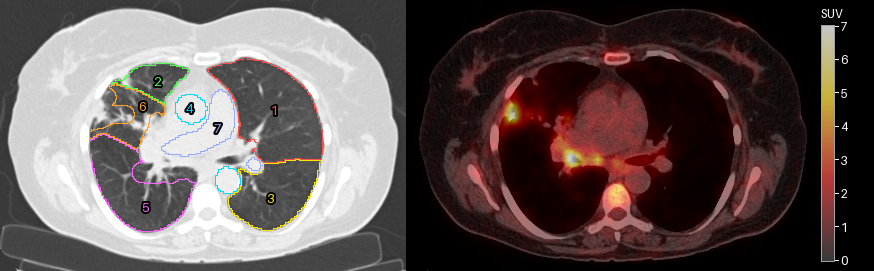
PET/CT with FDG, axial slice (lung window); CT on the left, PET fused with CT on the right.
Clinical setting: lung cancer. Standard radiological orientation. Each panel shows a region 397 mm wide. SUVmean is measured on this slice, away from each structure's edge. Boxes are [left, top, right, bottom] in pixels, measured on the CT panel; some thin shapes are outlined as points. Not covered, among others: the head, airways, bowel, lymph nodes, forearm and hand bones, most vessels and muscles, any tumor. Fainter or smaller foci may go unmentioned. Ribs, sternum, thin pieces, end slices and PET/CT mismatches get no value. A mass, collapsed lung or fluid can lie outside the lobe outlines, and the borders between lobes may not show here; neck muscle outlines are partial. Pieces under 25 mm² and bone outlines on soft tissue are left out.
Thoracic level.
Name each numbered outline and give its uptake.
1: upper lobe of the left lung, mean SUV 0.4
2: upper lobe of the right lung, mean SUV 0.5
3: lower lobe of the left lung, mean SUV 0.3
4: aorta, mean SUV 1.4
5: lower lobe of the right lung, mean SUV 0.4
6: middle lobe of the right lung, mean SUV 1.0
7: pulmonary artery, mean SUV 1.4
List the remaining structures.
Left paraspinal muscles: [212, 228, 244, 245]; mean SUV 0.9
Right paraspinal muscles: [174, 228, 204, 247]; mean SUV 0.8
Left scapula: [324, 167, 350, 214]
Right scapula: [58, 165, 88, 208]
Sternum: [194, 53, 219, 64]
Vertebrae (parts of two levels): [194, 185, 217, 198] and [194, 194, 219, 213] and outline 218,212 221,217 233,222 237,230 222,224 208,228 195,224 184,233 178,231 183,223 195,216 210,222 and [205, 231, 210, 239]
Right ribs: [95, 77, 111, 98] and [81, 126, 87, 151] and outline 92,186 99,191 111,213 126,228 140,236 154,238 134,238 115,227 101,210
Left ribs: [252, 52, 268, 61] and [305, 82, 317, 98] and [323, 126, 330, 144] and outline 322,175 324,175 324,179 322,180 321,190 317,194 310,210 294,227 281,233 290,228 303,215 315,185 and [234, 222, 243, 229]
Focal uptake in the chest, right of the midline, next to the pulmonary artery, at [145, 133, 193, 169]: peak above the display maximum of SUV 7. A focus of increased uptake lies in the right lung field, in or next to the middle lobe of the right lung, at [93, 99, 111, 125]; SUV up to 6.7 here.